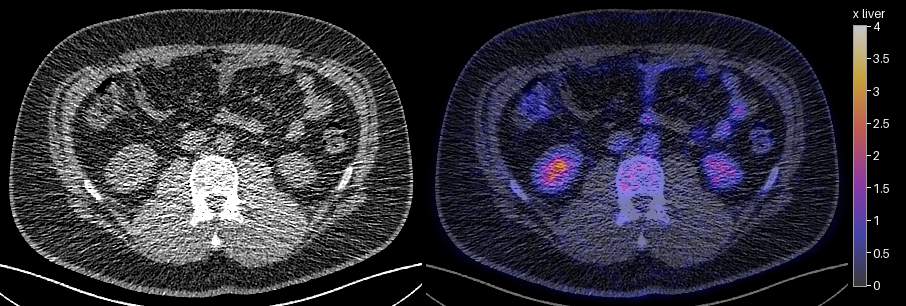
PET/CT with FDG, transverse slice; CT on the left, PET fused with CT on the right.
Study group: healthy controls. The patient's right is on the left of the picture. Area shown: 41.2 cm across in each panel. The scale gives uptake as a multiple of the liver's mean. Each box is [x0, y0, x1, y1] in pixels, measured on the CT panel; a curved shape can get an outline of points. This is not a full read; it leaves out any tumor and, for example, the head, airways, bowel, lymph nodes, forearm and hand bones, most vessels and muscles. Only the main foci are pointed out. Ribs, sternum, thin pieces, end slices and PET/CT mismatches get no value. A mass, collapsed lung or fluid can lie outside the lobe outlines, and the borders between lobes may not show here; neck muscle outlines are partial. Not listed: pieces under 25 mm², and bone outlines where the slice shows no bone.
Abdomen.
[{"structure": "left kidney", "location": "[278, 152, 319, 188]", "uptake": "mean uptake 1.2 times the liver's"}, {"structure": "right kidney", "location": "[105, 142, 156, 192]"}, {"structure": "aorta", "location": "[215, 132, 234, 151]", "uptake": "mean uptake 0.8 times the liver's"}, {"structure": "inferior vena cava", "location": "[180, 130, 207, 149]", "uptake": "mean uptake 0.6 times the liver's"}, {"structure": "left deep back muscles", "location": "[225, 208, 300, 263]", "uptake": "mean uptake 0.2 times the liver's"}, {"structure": "right deep back muscles", "location": "[136, 216, 209, 261]", "uptake": "mean uptake 0.2 times the liver's"}, {"structure": "left psoas", "location": "[238, 154, 272, 196]", "uptake": "mean uptake 0.2 times the liver's"}, {"structure": "right psoas", "location": "[156, 160, 187, 206]", "uptake": "mean uptake 0.2 times the liver's"}, {"structure": "vertebrae (parts of two levels)", "location": "[190, 156, 243, 222] and [202, 210, 212, 219] and [221, 210, 230, 218] and [213, 237, 218, 244]", "uptake": "mean uptake 1.0 times the liver's"}, {"structure": "right rib", "location": "[85, 180, 100, 198]"}, {"structure": "left rib", "location": "[342, 167, 350, 182]"}]
On PET there is increased uptake at [122, 160, 139, 179], in or next to the right kidney (peak uptake 3.1 times the liver's mean).